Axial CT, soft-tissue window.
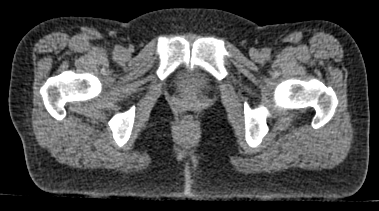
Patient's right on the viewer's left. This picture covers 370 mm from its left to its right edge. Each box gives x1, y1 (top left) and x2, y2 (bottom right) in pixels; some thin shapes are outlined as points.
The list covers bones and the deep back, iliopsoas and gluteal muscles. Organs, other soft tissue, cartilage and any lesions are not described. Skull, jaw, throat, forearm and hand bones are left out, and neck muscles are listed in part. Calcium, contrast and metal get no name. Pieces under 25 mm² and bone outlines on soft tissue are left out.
Pelvic level.
Left pubic bone: x1=192 y1=38 x2=226 y2=79. The left ischium is at x1=244 y1=103 x2=268 y2=147. Right pubic bone: x1=156 y1=37 x2=189 y2=79. Right ischium at x1=108 y1=106 x2=134 y2=145. Left femur: x1=273 y1=79 x2=337 y2=128. Right femur at x1=40 y1=71 x2=101 y2=119. Left gluteus maximus at x1=236 y1=120 x2=348 y2=173. Right gluteus maximus at x1=36 y1=115 x2=146 y2=170. The left iliopsoas is at x1=275 y1=48 x2=303 y2=74. Right iliopsoas at x1=79 y1=48 x2=107 y2=68.